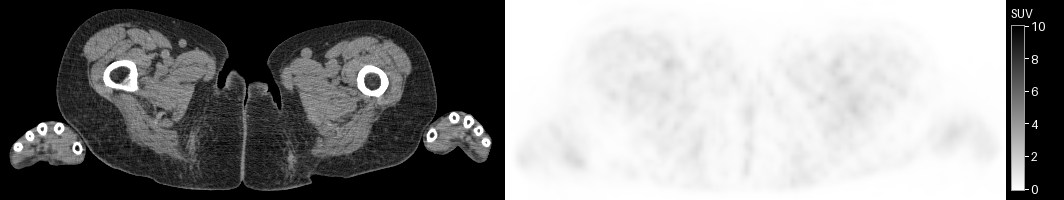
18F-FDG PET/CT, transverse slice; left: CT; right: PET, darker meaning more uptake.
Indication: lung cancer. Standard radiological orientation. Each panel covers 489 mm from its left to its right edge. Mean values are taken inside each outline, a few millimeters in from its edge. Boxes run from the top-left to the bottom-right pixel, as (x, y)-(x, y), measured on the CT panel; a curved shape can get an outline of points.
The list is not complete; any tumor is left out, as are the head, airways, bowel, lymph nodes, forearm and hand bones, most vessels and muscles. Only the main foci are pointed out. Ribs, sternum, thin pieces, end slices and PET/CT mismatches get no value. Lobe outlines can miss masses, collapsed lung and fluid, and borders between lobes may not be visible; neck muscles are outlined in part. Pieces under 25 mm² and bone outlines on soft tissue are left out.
Upper thighs.
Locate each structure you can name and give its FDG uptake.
Left gluteus maximus, (321, 107)-(374, 153), SUVmean 0.7. The right gluteus maximus is at (117, 96)-(177, 152), SUVmean 0.7. The left femur is at (357, 65)-(388, 96), SUVmean 0.8. Right femur, (103, 60)-(138, 91), SUVmean 0.8.